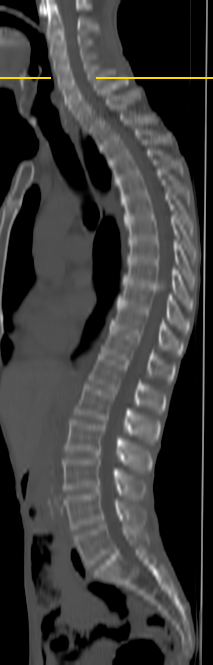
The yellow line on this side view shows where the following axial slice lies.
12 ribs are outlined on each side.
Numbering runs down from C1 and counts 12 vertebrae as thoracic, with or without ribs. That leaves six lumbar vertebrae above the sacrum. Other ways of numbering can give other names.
The line runs through the body of C5.
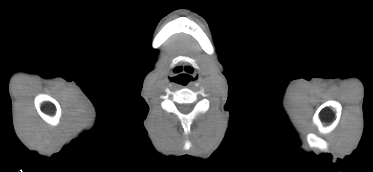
Axial CT, soft-tissue window.
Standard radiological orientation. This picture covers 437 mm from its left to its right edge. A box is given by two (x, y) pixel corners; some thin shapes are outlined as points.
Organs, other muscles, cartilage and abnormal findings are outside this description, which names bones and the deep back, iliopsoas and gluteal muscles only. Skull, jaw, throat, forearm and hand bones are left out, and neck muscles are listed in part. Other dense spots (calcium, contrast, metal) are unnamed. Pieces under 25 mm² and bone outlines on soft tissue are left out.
On this slice:
C5 vertebra: (161, 89)-(206, 111)
Part of C6: outline (202, 100) (208, 101) (208, 107) (195, 115) (189, 125) (189, 131) (186, 133) (179, 116) (174, 112) (170, 103) (179, 113) (187, 115)
Part of C7: (185, 143)-(189, 148)
Left humerus: (314, 100)-(341, 132)
Right humerus: (34, 93)-(60, 124)
Left scapula: (309, 135)-(325, 147)
Left deep back muscles (part): (196, 130)-(201, 135)
Right deep back muscles (part): (168, 130)-(174, 138)